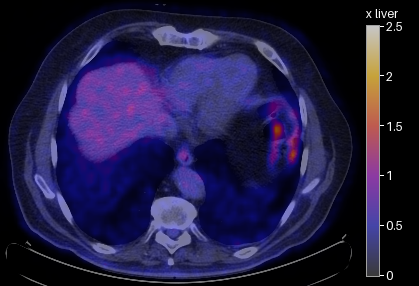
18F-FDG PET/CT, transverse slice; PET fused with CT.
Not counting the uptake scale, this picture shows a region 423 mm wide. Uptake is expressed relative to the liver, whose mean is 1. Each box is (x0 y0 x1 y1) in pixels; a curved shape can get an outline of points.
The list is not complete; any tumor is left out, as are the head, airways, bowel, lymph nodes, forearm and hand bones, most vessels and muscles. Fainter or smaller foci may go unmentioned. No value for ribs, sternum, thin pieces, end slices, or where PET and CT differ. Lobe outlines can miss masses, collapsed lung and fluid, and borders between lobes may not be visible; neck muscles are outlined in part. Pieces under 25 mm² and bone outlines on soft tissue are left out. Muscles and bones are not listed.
Lower chest and upper abdomen.
Liver (69 63 159 157): here 0.8 times the whole liver's mean. Left lower lobe (195 143 300 244): mean uptake 0.3 times the liver's. Right lower lobe (57 87 172 242): mean uptake 0.3 times the liver's. The right middle lobe is at outline 109,43 118,43 132,57 86,69 78,76 82,68. Left upper lobe: outline 275,71 281,72 285,77 295,98 298,110 290,101 288,92 275,76. Myocardium (191 54 257 137): mean uptake 0.3 times the liver's. Left ventricle (220 61 250 101): mean uptake 0.5 times the liver's. Right ventricle, (161 56 225 110), mean uptake 0.5 times the liver's. The aorta is at (173 167 205 199), mean uptake 0.6 times the liver's. The inferior vena cava is at (145 112 176 138), mean uptake 0.7 times the liver's.